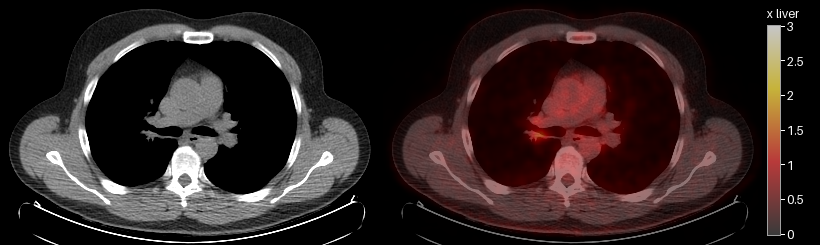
FDG PET/CT, transverse slice; CT on the left, PET fused with CT on the right.
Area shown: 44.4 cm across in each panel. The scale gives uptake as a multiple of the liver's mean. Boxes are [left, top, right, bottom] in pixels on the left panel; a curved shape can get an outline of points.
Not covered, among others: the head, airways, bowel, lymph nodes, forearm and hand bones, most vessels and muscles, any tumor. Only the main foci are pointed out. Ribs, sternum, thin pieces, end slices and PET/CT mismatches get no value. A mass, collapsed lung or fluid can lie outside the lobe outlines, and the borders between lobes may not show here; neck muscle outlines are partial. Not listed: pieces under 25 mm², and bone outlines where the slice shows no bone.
Thoracic level.
[{"structure": "left lower lobe", "location": "[205, 145, 273, 193]", "uptake": "mean uptake 0.3 times the liver's"}, {"structure": "right lower lobe", "location": "outline 169,140 175,140 176,146 167,160 165,171 158,177 136,185 118,184 110,178 133,173"}, {"structure": "left upper lobe", "location": "[191, 42, 295, 175]", "uptake": "mean uptake 0.2 times the liver's"}, {"structure": "right upper lobe", "location": "[86, 41, 195, 177]", "uptake": "mean uptake 0.2 times the liver's"}, {"structure": "aorta", "location": "[171, 78, 198, 107] and [195, 137, 217, 159]", "uptake": "mean uptake 0.7 times the liver's"}, {"structure": "pulmonary artery", "location": "[158, 76, 222, 125] and [213, 122, 235, 145]", "uptake": "mean uptake 0.7 times the liver's"}, {"structure": "left deep back muscles", "location": "[188, 194, 219, 215]", "uptake": "mean uptake 0.4 times the liver's"}, {"structure": "right deep back muscles", "location": "[147, 192, 179, 214]", "uptake": "mean uptake 0.3 times the liver's"}, {"structure": "left scapula", "location": "outline 326,151 332,156 330,162 315,167 302,183 272,201 281,195 287,187 300,182"}, {"structure": "right scapula", "location": "outline 51,151 56,151 59,154 64,167 72,176 84,186 97,191 108,202 78,184 60,165 53,163 46,155"}, {"structure": "sternum", "location": "[184, 31, 212, 43]"}, {"structure": "vertebrae (parts of two levels)", "location": "[167, 148, 203, 198] and [181, 199, 185, 205]"}, {"structure": "right ribs", "location": "[114, 44, 136, 61] and [84, 78, 96, 102] and [79, 129, 89, 157] and [164, 166, 170, 177] and [102, 180, 128, 193]"}, {"structure": "left ribs", "location": "[259, 46, 280, 67] and [292, 88, 300, 113] and [288, 139, 299, 166] and [199, 169, 210, 183] and [234, 189, 268, 201]"}]